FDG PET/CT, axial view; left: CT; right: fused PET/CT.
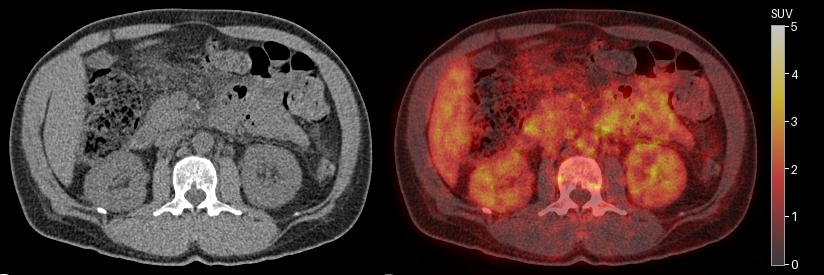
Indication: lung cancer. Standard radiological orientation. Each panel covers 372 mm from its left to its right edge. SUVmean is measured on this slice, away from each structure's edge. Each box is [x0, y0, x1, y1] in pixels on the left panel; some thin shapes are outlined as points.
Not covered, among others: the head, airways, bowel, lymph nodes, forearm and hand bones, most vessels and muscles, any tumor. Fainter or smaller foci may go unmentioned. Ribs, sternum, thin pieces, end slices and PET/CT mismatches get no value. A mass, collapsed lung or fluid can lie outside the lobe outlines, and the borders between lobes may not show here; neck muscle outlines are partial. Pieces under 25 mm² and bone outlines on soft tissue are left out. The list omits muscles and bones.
Abdominal level.
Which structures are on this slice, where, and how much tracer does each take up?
The gallbladder is at [85, 52, 112, 68], SUVmean 0.6. Left kidney [242, 144, 301, 206]: SUVmean 2.2. Right kidney [84, 154, 144, 211]: SUVmean 2.3. Liver [44, 57, 86, 185] and [136, 40, 157, 48]: SUVmean 2.2. The pancreas is at [147, 97, 186, 129], SUVmean 2.1. Aorta, [191, 130, 214, 153], SUVmean 2.0. Inferior vena cava [156, 130, 181, 146]: SUVmean 1.9.